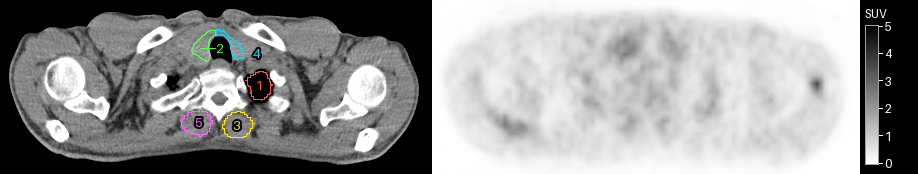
18F-FDG PET/CT, transverse slice; CT on the left, PET in inverted gray scale on the right.
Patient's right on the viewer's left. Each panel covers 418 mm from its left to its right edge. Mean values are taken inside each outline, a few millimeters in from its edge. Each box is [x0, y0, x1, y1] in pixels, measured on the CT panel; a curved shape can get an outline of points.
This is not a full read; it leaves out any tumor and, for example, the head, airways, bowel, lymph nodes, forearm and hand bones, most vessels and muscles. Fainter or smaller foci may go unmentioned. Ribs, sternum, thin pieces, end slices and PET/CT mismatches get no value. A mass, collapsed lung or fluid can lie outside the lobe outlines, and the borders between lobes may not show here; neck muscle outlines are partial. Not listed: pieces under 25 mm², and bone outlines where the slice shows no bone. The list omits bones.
Level of the thoracic inlet.
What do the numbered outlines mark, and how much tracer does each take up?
1: upper lobe of the left lung
2: right lobe of the thyroid, mean SUV 2.1
3: left paraspinal muscles, mean SUV 1.1
4: left lobe of the thyroid
5: right paraspinal muscles, mean SUV 1.4
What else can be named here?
Upper lobe of the right lung: [168, 78, 175, 85]